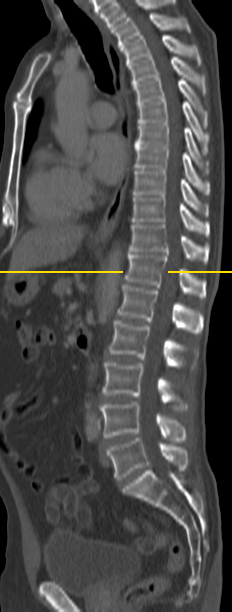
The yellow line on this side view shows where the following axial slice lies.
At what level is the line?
Level: T12.
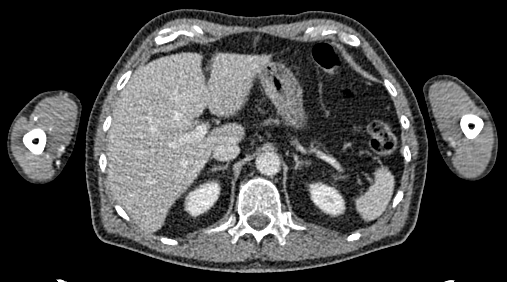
Transverse CT slice, soft-tissue window.
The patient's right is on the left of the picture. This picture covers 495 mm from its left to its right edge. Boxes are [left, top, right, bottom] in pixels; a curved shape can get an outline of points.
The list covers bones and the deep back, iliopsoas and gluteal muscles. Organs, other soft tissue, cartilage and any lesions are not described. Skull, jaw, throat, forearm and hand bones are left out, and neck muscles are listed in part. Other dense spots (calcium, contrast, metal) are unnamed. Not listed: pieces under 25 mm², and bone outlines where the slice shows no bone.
T12 vertebra at [229, 178, 288, 244]. Left 7th rib: [385, 79, 396, 95]. Left 8th rib: [401, 116, 408, 126]. The left 9th rib is at [405, 147, 410, 160]. Left 10th rib at [394, 192, 402, 206]. Left 11th rib: [349, 233, 359, 240]. The left 12th rib is at [284, 213, 303, 229]. Right 7th rib at [118, 72, 131, 87]. Right 8th rib: [104, 116, 110, 129]. Right 9th rib: [100, 155, 105, 169]. The right 10th rib is at [115, 205, 128, 218]. Right 11th rib: [161, 238, 176, 243]. Right 12th rib at [208, 220, 231, 232]. Left humerus: [460, 114, 482, 138]. Right humerus at [23, 128, 45, 154]. Left deep back muscles: [263, 233, 342, 260]. Right deep back muscles at [184, 235, 253, 258].